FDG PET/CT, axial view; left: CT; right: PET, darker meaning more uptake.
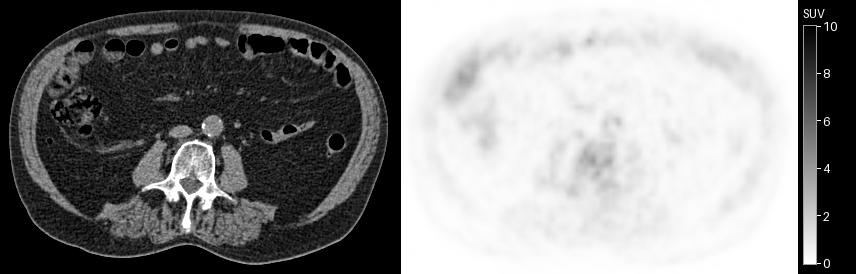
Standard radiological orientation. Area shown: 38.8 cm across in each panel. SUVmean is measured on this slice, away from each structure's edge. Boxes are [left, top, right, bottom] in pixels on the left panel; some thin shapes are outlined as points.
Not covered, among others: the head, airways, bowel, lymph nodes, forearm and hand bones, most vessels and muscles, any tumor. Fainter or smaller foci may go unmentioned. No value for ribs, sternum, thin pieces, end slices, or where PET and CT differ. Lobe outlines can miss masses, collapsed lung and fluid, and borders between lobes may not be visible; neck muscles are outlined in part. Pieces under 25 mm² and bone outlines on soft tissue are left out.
Abdomen.
Anatomy and uptake:
- Aorta: [202, 115, 222, 136]; mean SUV 1.3
- IVC: [169, 124, 190, 137]
- Left paraspinal muscles: [196, 203, 256, 243]; mean SUV 0.7
- Right paraspinal muscles: [116, 195, 181, 240]; mean SUV 0.6
- Left psoas muscle: [220, 146, 244, 191]; mean SUV 1.0
- Right psoas muscle: [136, 143, 164, 183]; mean SUV 1.0
- Vertebra: outline 189,141 212,147 215,160 213,182 230,199 217,194 206,208 205,198 197,194 190,204 188,228 185,228 182,223 188,201 181,191 174,192 168,199 161,188 142,189 169,176 176,153; mean SUV 2.3